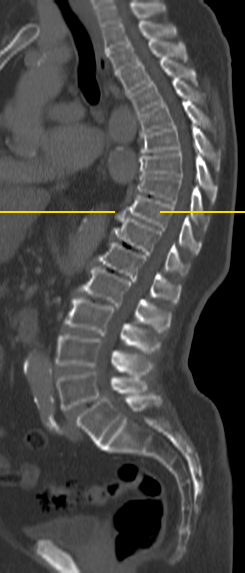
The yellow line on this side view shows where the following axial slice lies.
The line crosses the T10 vertebral body.
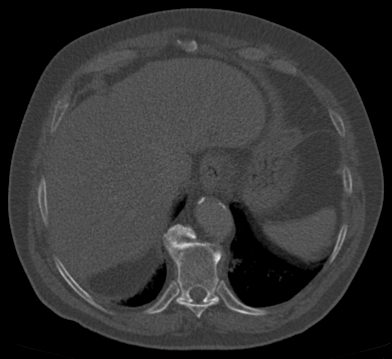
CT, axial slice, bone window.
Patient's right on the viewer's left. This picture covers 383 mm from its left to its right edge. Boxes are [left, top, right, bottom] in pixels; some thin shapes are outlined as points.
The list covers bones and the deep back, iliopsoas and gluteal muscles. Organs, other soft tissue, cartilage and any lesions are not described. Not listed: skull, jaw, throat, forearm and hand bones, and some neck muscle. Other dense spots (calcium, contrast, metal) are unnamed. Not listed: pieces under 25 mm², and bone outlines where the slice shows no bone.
The part of T9 is at [179, 301, 216, 315]. The T10 vertebra is at [165, 224, 219, 301]. The left rib 7 is at [329, 110, 344, 135]. The left rib 8 is at [343, 167, 352, 195]. Left rib 9: [329, 225, 345, 263]. The left rib 10 is at outline 221,281 239,302 252,309 262,310 264,314 246,314 228,307 218,292. Right rib 7: [51, 101, 67, 132]. Right rib 8 at [39, 178, 47, 224]. Right rib 9 at outline 55,258 61,262 65,271 93,299 94,303 111,314 92,305 75,291 59,271. Right rib 10: outline 174,282 178,292 168,305 160,311 148,313 146,310 154,305. The left paraspinal muscles are at [205, 309, 256, 331]. Right paraspinal muscles at [139, 309, 193, 329].